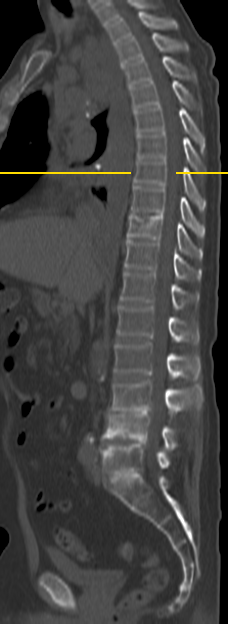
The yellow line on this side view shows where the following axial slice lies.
The line runs through the body of T8.
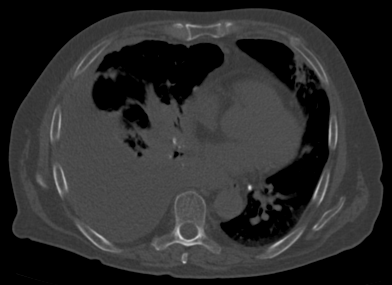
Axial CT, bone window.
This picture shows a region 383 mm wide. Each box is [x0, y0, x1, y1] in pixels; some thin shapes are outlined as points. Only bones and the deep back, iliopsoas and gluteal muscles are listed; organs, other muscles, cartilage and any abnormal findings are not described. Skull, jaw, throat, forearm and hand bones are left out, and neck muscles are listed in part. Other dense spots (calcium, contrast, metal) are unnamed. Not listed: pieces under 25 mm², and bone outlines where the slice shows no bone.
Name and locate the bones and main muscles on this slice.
| Structure | Location |
|---|---|
| part of T7 | [180, 252, 187, 263] |
| T8 vertebra | outline 190,191 204,201 202,233 218,244 219,253 213,253 199,243 184,245 174,242 163,249 154,248 157,238 173,231 177,195 |
| left 5th rib | outline 295,47 296,49 298,49 299,47 303,47 304,49 308,50 317,59 318,63 322,67 323,72 325,73 326,80 328,81 328,85 327,85 325,81 323,81 319,78 318,73 310,65 310,62 304,57 303,53 299,51 298,49 296,49 |
| left 6th rib | [329, 116, 337, 149] |
| left 7th rib | [312, 172, 328, 206] |
| left 8th rib | outline 298,229 302,232 283,251 272,257 256,257 |
| right 5th rib | outline 102,42 108,43 104,45 104,48 80,74 73,77 76,67 81,63 82,59 |
| right 6th rib | [50, 107, 60, 143] |
| right 7th rib | [53, 166, 68, 198] |
| right 8th rib | outline 79,223 103,236 121,251 107,251 99,248 79,229 |
| sternum | [184, 23, 222, 39] |
| left scapula | [313, 200, 342, 229] |
| right scapula | [39, 177, 44, 185] |
| left deep back muscles | [190, 247, 232, 265] |
| right deep back muscles | [142, 246, 180, 263] |